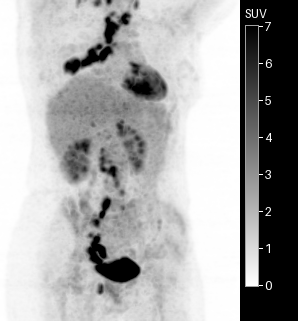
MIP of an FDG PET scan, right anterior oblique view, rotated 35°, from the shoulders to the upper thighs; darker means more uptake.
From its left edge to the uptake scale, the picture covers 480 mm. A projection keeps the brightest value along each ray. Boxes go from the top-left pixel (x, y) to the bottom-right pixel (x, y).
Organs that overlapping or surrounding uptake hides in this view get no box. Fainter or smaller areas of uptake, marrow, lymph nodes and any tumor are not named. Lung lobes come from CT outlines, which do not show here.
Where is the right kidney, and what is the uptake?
At (57, 131) to (98, 185); SUV up to 6.7 here.
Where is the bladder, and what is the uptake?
At (92, 256) to (142, 288); peak above the display maximum of SUV 7.
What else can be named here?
Left kidney: (112, 116) to (152, 176); SUV up to 6.2 here
Liver: (45, 73) to (157, 165); around SUV 2.9 as projected
Heart: (96, 50) to (168, 102); peak above the display maximum of SUV 7
Increased uptake in the chest, right of the midline covers (62, 11) to (132, 75) (peak above the display maximum of SUV 7). There is a focus of increased uptake in the lower neck, right of the midline (peak above the display maximum of SUV 7), at (104, 0) to (113, 6). Focal uptake in the lower neck, right of the midline, at (92, 0) to (102, 6): SUV up to 5.5 here. A focus of increased uptake lies in the lower neck or upper chest, left of the midline, at (132, 0) to (139, 9); SUV up to 5.1 here.
Further increased uptake at (96, 283) to (103, 294) (SUV up to 6.3 here) lies outside the named organs, though on this projection it may overlap them. There is also increased uptake at (98, 148) to (119, 188), (85, 232) to (104, 264) and (89, 196) to (111, 228) on this projection (brightest of these: peak above the display maximum of SUV 7).